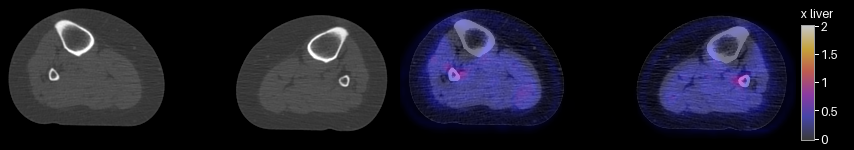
FDG PET/CT, transverse slice (bone window); left: CT; right: fused PET/CT.
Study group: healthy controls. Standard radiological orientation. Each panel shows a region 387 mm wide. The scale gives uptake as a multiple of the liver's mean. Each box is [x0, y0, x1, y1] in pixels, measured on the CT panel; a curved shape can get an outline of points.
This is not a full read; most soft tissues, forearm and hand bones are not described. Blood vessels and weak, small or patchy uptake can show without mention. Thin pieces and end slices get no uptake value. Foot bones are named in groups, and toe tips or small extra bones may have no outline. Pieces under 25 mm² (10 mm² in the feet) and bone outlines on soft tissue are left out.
Lower legs.
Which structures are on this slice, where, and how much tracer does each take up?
Left fibula at [339, 75, 349, 86]. Right fibula at [48, 68, 59, 80]. Left tibia, [307, 26, 347, 62], mean uptake 0.1 times the liver's. Right tibia, [55, 19, 94, 56], mean uptake 0.2 times the liver's.